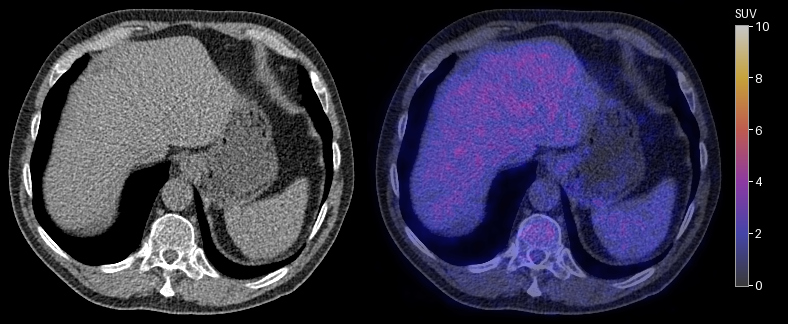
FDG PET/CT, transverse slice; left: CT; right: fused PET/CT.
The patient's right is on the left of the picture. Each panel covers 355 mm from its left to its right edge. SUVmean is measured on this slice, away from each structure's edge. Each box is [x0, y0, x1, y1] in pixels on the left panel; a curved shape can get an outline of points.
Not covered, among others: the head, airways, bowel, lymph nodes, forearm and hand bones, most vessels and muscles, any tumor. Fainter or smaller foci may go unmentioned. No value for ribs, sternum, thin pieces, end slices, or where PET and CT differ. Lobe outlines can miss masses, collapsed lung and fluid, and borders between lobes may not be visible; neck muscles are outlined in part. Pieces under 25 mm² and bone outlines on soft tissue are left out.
Lower chest and upper abdomen.
Anatomy and uptake:
- Liver: [46, 36, 233, 228]; SUVmean about 2.5
- Left lower lobe: outline 195,195 199,198 211,243 229,261 254,267 284,261 297,253 296,257 251,277 232,277 220,271 205,251 and outline 306,105 321,105 331,130 331,178 324,201 325,148
- Right lower lobe: outline 58,79 70,84 40,173 43,209 57,229 75,238 90,238 108,232 121,215 121,201 129,176 145,168 168,164 167,178 151,202 139,241 124,258 113,263 91,264 78,260 61,248 35,214 31,159 44,101; SUVmean about 0.6, well below the liver
- Right middle lobe: [60, 56, 87, 81]
- Left upper lobe: [298, 67, 319, 104]
- Spleen: [225, 178, 307, 257]; SUVmean about 2.0, below the liver
- Stomach: [198, 92, 276, 206]; SUVmean about 0.9, well below the liver
- Aorta: [161, 179, 193, 209]; SUVmean about 1.5, below the liver
- Inferior vena cava: [137, 145, 162, 161]; SUVmean about 2.3, similar to the liver
- Left deep back muscles: [175, 276, 237, 301]; SUVmean about 0.9
- Right deep back muscles: [91, 270, 160, 292]; SUVmean about 1.0
- Vertebrae (parts of two levels): [140, 215, 202, 278] and [161, 273, 173, 295]; SUVmean about 2.2
- Right ribs: [49, 67, 65, 84] and [32, 115, 39, 138] and [24, 164, 31, 197] and [38, 227, 68, 258] and [136, 244, 147, 256] and [103, 257, 134, 271]
- Left ribs: [315, 88, 327, 112] and [332, 142, 339, 169] and [309, 204, 325, 238] and [194, 249, 217, 276] and [246, 269, 287, 288]